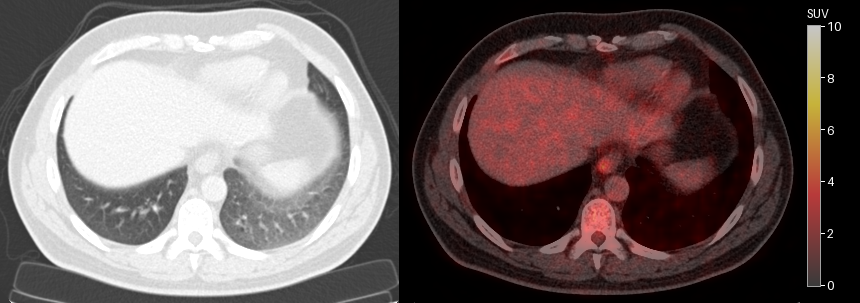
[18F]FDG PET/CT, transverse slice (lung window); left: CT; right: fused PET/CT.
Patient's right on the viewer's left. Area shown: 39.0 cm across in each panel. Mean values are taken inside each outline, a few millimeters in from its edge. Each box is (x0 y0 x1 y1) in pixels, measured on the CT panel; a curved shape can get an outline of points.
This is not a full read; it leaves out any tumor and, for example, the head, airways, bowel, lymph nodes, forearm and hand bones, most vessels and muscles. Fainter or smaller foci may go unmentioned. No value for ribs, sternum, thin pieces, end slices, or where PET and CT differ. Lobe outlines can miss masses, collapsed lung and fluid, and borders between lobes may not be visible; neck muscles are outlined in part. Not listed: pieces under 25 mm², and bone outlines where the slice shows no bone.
Level of the lung bases and upper abdomen.
Liver, (65 60 262 184), SUVmean 2.1. The left lower lobe is at (219 114 348 249), SUVmean 0.8. The right lower lobe is at outline 71,97 62,138 73,166 87,180 105,188 126,188 185,165 187,181 173,213 166,226 149,241 127,244 105,238 89,229 69,204 57,162 57,133, SUVmean 0.5. Left upper lobe (307 62 345 113): SUVmean 0.6. The spleen is at (266 162 304 187). The stomach is at (251 145 265 159). The myocardium is at (252 73 287 109), SUVmean 1.9. Right ventricle (202 56 268 96): SUVmean 1.3. Aorta (202 176 225 201): SUVmean 1.8. Inferior vena cava, (159 143 185 166), SUVmean 1.4. Left deep back muscles (200 254 250 278): SUVmean 0.8. Right deep back muscles (139 254 188 276): SUVmean 0.9. The sternum is at (194 42 212 50). The vertebrae (parts of two levels) are at (169 199 221 258) and (189 254 198 267), SUVmean 3.1. Right ribs at (92 45 113 62) and (51 99 62 130) and (48 160 59 192) and outline 74,216 98,237 99,241 108,250 95,246 89,241 72,223 72,217 and outline 173,231 175,233 169,235 155,252 139,253 136,251 137,248. Left ribs at (336 77 353 115) and (348 148 359 186) and (305 207 338 244) and (214 230 224 239) and (228 240 264 259).